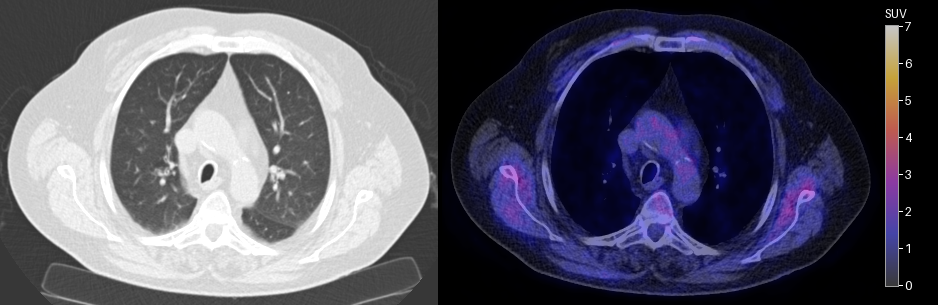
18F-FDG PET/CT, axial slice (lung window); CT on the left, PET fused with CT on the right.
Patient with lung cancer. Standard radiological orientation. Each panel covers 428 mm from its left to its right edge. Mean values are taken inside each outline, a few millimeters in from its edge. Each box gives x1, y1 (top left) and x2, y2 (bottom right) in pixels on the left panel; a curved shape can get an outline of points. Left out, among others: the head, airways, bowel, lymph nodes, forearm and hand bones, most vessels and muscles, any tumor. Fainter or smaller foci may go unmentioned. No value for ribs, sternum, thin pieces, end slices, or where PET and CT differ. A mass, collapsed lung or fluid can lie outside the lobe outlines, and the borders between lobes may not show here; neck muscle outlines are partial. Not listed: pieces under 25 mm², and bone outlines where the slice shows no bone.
Thoracic level.
Structures:
- Lower lobe of the left lung: x1=241 y1=206 x2=297 y2=242; mean SUV 0.4
- Upper lobe of the left lung: x1=230 y1=54 x2=329 y2=227; mean SUV 0.4
- Upper lobe of the right lung: x1=110 y1=52 x2=226 y2=233; mean SUV 0.4
- Aorta: x1=195 y1=111 x2=257 y2=202; mean SUV 1.5
- Left paraspinal muscles: x1=215 y1=248 x2=252 y2=271; mean SUV 0.7
- Right paraspinal muscles: x1=166 y1=246 x2=205 y2=270; mean SUV 0.8
- Left scapula: outline 362,190 370,191 372,194 370,198 357,205 354,221 349,228 326,245 319,252 316,260 300,262 348,226 353,218 356,197
- Right scapula: outline 60,166 69,166 72,169 75,176 75,194 84,209 120,240 109,239 104,228 82,210 74,198 73,183 60,174 58,171
- Sternum: x1=211 y1=37 x2=243 y2=51
- Vertebrae (parts of two levels): x1=200 y1=192 x2=231 y2=222 and outline 201,221 208,221 203,233 212,243 226,228 249,249 249,253 241,253 226,244 210,248 200,242 178,248 175,243 199,229; mean SUV 1.7
- Right ribs: outline 160,51 166,54 155,57 140,69 139,73 129,83 119,105 113,110 116,100 136,69 147,58 and x1=101 y1=163 x2=115 y2=211 and outline 196,216 198,218 196,227 169,245 146,244 143,240 175,232 187,226
- Left ribs: x1=288 y1=55 x2=319 y2=94 and x1=312 y1=183 x2=334 y2=231 and outline 233,220 243,234 276,253 253,253 232,232 230,223